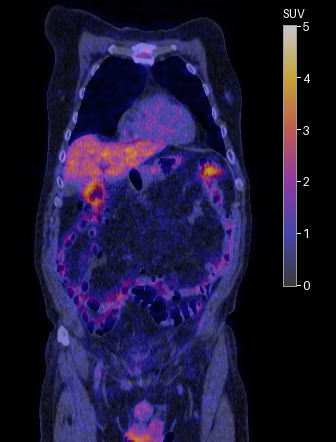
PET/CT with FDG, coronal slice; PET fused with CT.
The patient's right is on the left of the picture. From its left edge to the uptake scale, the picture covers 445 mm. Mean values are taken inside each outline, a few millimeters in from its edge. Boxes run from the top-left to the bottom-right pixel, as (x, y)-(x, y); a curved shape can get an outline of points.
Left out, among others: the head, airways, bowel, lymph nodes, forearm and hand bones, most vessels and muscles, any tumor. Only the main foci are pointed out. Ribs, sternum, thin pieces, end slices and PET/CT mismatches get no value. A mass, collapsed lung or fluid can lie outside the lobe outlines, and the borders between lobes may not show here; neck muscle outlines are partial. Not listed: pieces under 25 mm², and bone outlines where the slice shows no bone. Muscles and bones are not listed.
The plane lies in the front part of the trunk.
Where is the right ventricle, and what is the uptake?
At (132, 92)-(177, 143); SUVmean about 1.3.
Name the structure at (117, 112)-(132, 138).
Right atrium.
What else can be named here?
Stomach: (126, 155)-(180, 194); SUVmean about 0.9
Right lower lobe: (68, 129)-(88, 143)
Liver: (62, 135)-(163, 192); SUVmean about 2.4
Left upper lobe: outline (170, 58) (178, 58) (184, 64) (185, 70) (196, 77) (201, 84) (210, 109) (210, 117) (213, 124) (219, 129) (224, 154) (219, 153) (208, 145) (208, 133) (189, 105) (181, 102) (165, 85) (155, 80) (152, 74) (152, 67) (162, 64); SUVmean about 0.3
Right external iliac or femoral artery: (94, 360)-(102, 387)
Pancreas: (142, 195)-(145, 198)
Myocardium: (166, 107)-(195, 143); SUVmean about 1.4
Left ventricle: (176, 118)-(191, 139); SUVmean about 1.1
Right upper lobe: (86, 58)-(144, 95); SUVmean about 0.3
Right middle lobe: (73, 92)-(135, 136); SUVmean about 0.4